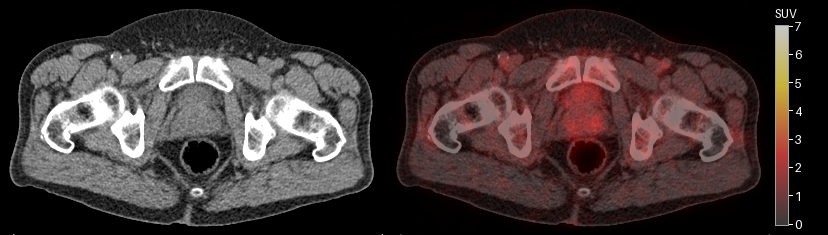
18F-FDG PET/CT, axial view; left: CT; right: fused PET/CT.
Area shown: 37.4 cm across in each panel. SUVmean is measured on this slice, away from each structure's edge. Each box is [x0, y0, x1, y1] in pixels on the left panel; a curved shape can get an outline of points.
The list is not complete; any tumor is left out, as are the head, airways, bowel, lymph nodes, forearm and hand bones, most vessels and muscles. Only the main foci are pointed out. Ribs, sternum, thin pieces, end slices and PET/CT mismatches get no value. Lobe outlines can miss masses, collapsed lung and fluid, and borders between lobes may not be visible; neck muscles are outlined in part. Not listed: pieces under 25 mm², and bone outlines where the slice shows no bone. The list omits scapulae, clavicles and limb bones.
The slice passes through the pelvis.
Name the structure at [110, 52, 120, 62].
Right iliac or femoral artery.
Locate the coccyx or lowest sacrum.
At [191, 188, 202, 196].
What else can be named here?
Right hip bone: [112, 109, 143, 157] and [158, 57, 193, 91]; SUVmean 1.1
Left iliac or femoral artery: [275, 58, 283, 68]
Right iliac or femoral vein: [120, 57, 131, 65]
Left gluteus maximus: [214, 156, 358, 209]; SUVmean 0.5
Left iliac or femoral vein: [260, 58, 273, 71]
Right gluteus maximus: [26, 151, 175, 209]; SUVmean 0.5
Left iliopsoas: [288, 64, 321, 101]; SUVmean 0.7
Right iliopsoas: [72, 60, 104, 88]; SUVmean 0.7
Left hip bone: [243, 112, 274, 160] and [197, 57, 233, 91]; SUVmean 1.3